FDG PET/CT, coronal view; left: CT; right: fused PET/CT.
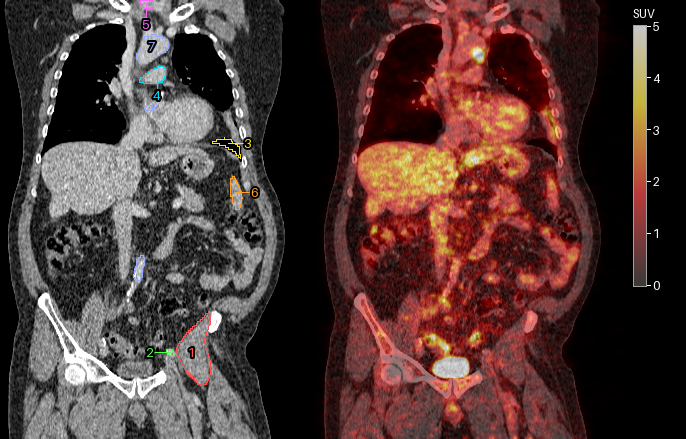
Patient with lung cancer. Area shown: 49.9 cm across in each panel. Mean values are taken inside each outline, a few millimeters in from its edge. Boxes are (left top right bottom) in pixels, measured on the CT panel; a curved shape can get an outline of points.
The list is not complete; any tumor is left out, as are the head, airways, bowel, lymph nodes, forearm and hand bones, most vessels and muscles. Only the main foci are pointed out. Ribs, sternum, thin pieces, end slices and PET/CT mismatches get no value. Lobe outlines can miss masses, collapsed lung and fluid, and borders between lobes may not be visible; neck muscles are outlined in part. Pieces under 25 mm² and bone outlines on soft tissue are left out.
The plane lies in the middle of the trunk.
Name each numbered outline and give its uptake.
1: left iliopsoas muscle, mean SUV 0.9
2: left external iliac or femoral artery
3: lower lobe of the left lung
4: pulmonary artery, mean SUV 1.7
5: right lobe of the thyroid, mean SUV 1.3
6: spleen, mean SUV 2.0
7: aorta, mean SUV 1.6 away from the focus
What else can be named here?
Bladder: (117 360 151 376); peak above the display maximum of SUV 5
Liver: (41 141 140 218) and (149 144 199 164); mean SUV 2.8 outside the focus
Lower lobe of the right lung: (41 114 123 153); mean SUV 0.4
Middle lobe of the right lung: (51 90 125 128); mean SUV 0.7
Upper lobe of the left lung: (172 34 231 112); mean SUV 0.7
Upper lobe of the right lung: (56 24 126 100); mean SUV 0.4
Pancreas: (181 186 203 211); mean SUV 1.8
Stomach with its contents: (179 150 213 179); mean SUV 2.2; in or next to it: SUV up to 4.3 here
Left lobe of the thyroid: (154 0 164 12); mean SUV 1.4
Heart muscle: outline 178,92 191,92 204,99 212,109 213,127 203,138 194,142 171,142 164,136 164,133 170,133 177,137 187,137 188,135 199,133 205,125 205,114 199,104 192,100 171,102 173,96; mean SUV 1.8
Left atrium: (153 105 167 130)
Right atrium: (129 109 151 136); mean SUV 1.5
Left ventricle: (165 101 205 136); mean SUV 2.5
Right iliac artery: outline 131,283 135,283 135,288 132,294 129,296 128,301 123,302 123,307 121,308 120,312 117,312 122,298 127,294 127,289
Right external iliac artery: (98 338 104 346)
Left external iliac or femoral vein: (163 355 176 370); mean SUV 1.1
Right external iliac vein: (99 345 107 357)
IVC: (112 197 131 284) and (117 129 144 158); mean SUV 2.2
Portal or splenic vein: (172 197 182 207)
Right gluteus medius: (29 315 45 367); mean SUV 0.8
Right gluteus minimus: (42 315 57 359); mean SUV 0.9
Right iliopsoas muscle: (56 295 104 354) and (59 388 72 410); mean SUV 1.1
Left pubis: (136 370 165 397); mean SUV 2.1
Left iliac bone: (208 310 220 333); mean SUV 1.9
Right iliac bone, acetabulum and pubis: outline 43,293 48,293 51,307 57,318 84,353 95,356 97,360 120,379 134,381 132,397 127,397 126,393 107,380 101,380 100,382 87,380 86,373 84,374 79,365 65,361 63,345 51,319 38,305 38,298; mean SUV 1.4
Left clavicle: (169 4 192 22); mean SUV 1.5
Right clavicle: (110 0 129 10); mean SUV 1.1
Right femur: (65 364 84 384); mean SUV 0.7
Right ribs: (110 17 121 23) and (86 24 93 29) and (70 34 78 40) and (60 53 67 59) and (54 71 61 78) and (51 88 56 97) and (48 105 53 113) and (43 126 47 136) and (35 154 39 162) and (32 188 36 196)
Left ribs: (185 24 198 33) and (210 34 215 40) and (218 51 224 59) and (226 69 232 76) and (232 90 237 98) and (235 109 241 117) and (239 128 245 138) and (242 156 246 166)
Focal uptake at the edge of the aorta, at (157 49 167 61): peak above the display maximum of SUV 5. Focal uptake in the liver, at (154 152 162 160): peak above the display maximum of SUV 5.
Further areas of uptake in the abdomen or pelvis: (124 341 132 350) and (113 336 118 339); highest among them: peak above the display maximum of SUV 5.